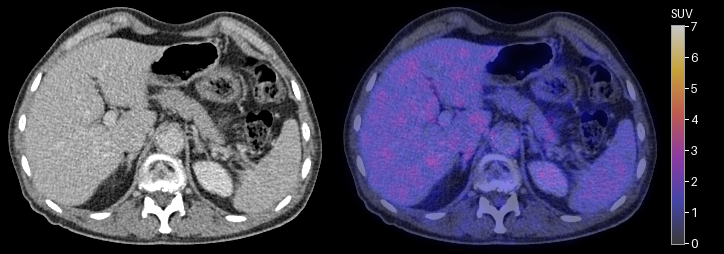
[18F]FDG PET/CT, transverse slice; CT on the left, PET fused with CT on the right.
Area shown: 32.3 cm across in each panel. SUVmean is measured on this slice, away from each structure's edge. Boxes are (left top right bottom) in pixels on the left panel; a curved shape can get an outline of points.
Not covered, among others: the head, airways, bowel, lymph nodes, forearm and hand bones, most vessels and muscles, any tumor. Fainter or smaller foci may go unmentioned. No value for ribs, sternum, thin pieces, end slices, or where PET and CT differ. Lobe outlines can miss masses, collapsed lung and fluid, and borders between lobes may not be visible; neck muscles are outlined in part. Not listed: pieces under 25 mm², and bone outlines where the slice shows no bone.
The slice passes through the abdomen.
| Structure | Location | Uptake |
|---|---|---|
| left adrenal gland | (194 138 207 154) | - |
| right adrenal gland | (120 152 137 171) | - |
| left kidney | (192 159 233 195) | SUVmean 1.7 |
| liver | (25 38 165 205) | SUVmean 1.7 |
| pancreas | outline 163,89 181,90 201,104 217,131 224,136 224,143 217,145 202,137 191,118 183,117 174,108 160,105 155,95 | SUVmean 1.3 |
| spleen | (234 119 301 212) | SUVmean 1.6 |
| stomach | (148 41 239 102) | SUVmean 0.6 |
| aorta | (157 130 184 154) | SUVmean 1.3 |
| inferior vena cava | (122 132 145 151) | SUVmean 1.6 |
| portal and splenic vein | (86 110 116 135) and (208 143 245 160) | - |
| left deep back muscles | (171 207 228 234) | SUVmean 0.8 |
| right deep back muscles | (103 209 157 234) | SUVmean 0.9 |
| vertebrae (parts of two levels) | (148 155 168 162) and (149 181 181 189) and (172 192 184 214) and (142 196 153 215) and (149 204 177 232) | - |
| right ribs | (32 73 40 89) and (20 115 25 129) and (21 155 28 174) and (46 199 60 211) and (91 213 108 219) | - |
| left ribs | (291 81 299 97) and (303 123 308 138) and (303 158 310 177) and (277 196 290 209) and (226 216 245 220) | - |